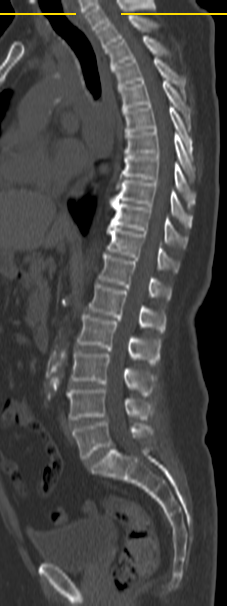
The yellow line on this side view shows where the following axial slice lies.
The line runs through the body of T1.
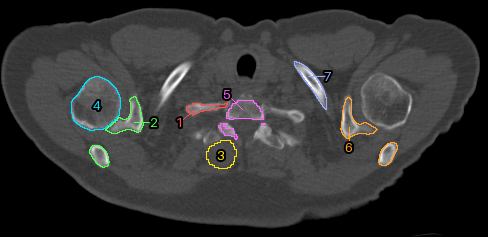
Transverse CT slice, bone window.
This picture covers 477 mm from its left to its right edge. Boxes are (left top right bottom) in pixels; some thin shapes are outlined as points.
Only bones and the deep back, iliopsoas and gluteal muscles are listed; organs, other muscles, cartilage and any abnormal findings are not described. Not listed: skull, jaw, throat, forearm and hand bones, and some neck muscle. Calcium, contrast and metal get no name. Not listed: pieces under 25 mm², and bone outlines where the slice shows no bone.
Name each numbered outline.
1: right rib 1
2: right scapula
3: right paraspinal muscles
4: right humerus
5: T1
6: left scapula
7: left clavicle
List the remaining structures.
Part of T2: (254 125 283 148) and (203 129 219 144)
Left rib 1: (267 108 303 122)
Left rib 2: (279 131 297 145)
Right rib 2: (193 130 205 138)
Right clavicle: outline 185,61 191,62 190,67 158,109 158,98 163,85 171,73
Left humerus: (360 73 411 130)
Left paraspinal muscles: (249 143 280 172)